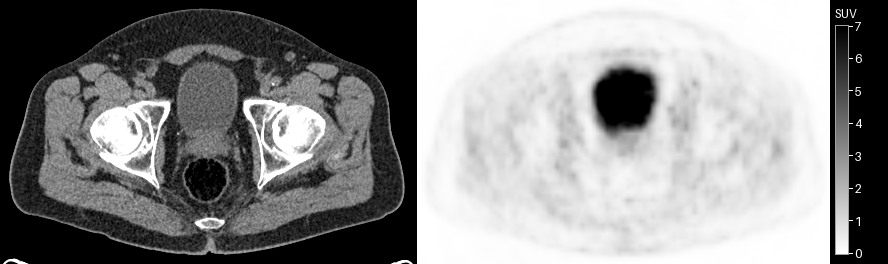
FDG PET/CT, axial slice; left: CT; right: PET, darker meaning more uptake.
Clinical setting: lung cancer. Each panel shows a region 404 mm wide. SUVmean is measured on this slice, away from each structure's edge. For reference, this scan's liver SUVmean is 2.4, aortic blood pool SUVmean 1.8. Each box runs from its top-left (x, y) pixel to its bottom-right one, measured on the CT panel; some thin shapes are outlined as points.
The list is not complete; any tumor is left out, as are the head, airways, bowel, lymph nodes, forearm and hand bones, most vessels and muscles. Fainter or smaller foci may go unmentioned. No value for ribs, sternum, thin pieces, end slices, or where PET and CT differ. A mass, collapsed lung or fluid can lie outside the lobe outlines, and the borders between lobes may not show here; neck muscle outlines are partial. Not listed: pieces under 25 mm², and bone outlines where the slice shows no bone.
The slice passes through the pelvis.
The urinary bladder is at (177, 63) to (237, 134), peak above SUV 7, the top of the scale. The left external iliac or femoral artery is at (270, 76) to (282, 85). Right external iliac or femoral artery at (135, 77) to (143, 85). Left external iliac or femoral vein: (259, 80) to (271, 95). Right external iliac or femoral vein: (144, 82) to (155, 96). Left gluteus maximus (233, 163) to (371, 233): SUVmean 0.8. Right gluteus maximus, outline (50, 166) (75, 179) (118, 186) (148, 197) (177, 214) (185, 222) (186, 229) (173, 235) (150, 229) (117, 213) (62, 201) (50, 195) (44, 187) (44, 176), SUVmean 0.9. Left gluteus medius: (335, 156) to (354, 170). Right gluteus medius, (44, 110) to (81, 173), SUVmean 1.3. Right gluteus minimus, outline (72, 128) (77, 131) (86, 147) (100, 160) (100, 165) (92, 164) (76, 152) (69, 139), SUVmean 1.0. Left iliopsoas, (276, 73) to (322, 101), SUVmean 0.8. The right iliopsoas is at (95, 74) to (132, 99), SUVmean 0.9. Left hip bone around the acetabulum outline (247, 99) (283, 103) (282, 112) (272, 127) (269, 123) (266, 131) (269, 141) (274, 145) (274, 139) (287, 150) (308, 154) (308, 158) (272, 176) (262, 187) (258, 185) (261, 175) (258, 137) (243, 109): SUVmean 1.3. The right hip bone around the acetabulum is at (106, 100) to (169, 185), SUVmean 1.3. Coccyx or lowest sacrum at (198, 217) to (222, 227). The left femur is at (272, 104) to (326, 155), SUVmean 0.6. The right femur is at (90, 106) to (142, 155), SUVmean 0.6.